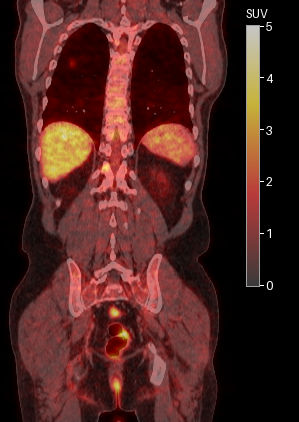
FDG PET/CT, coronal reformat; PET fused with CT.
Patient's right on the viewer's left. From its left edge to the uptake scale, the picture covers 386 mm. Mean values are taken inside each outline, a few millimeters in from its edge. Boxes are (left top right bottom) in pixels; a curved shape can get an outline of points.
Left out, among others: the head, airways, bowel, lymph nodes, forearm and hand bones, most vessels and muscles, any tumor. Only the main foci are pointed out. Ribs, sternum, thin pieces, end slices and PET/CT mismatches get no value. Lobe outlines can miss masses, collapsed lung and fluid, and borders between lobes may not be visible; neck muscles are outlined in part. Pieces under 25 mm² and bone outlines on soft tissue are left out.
The plane lies in the back part of the trunk.
Liver, (41 122 91 183), SUVmean about 3.2. Left lower lobe (131 43 191 147): SUVmean about 0.7. Right lower lobe (43 60 107 147): SUVmean about 0.8. Left upper lobe, (142 24 182 63), SUVmean about 0.6. Right upper lobe (56 24 108 70): SUVmean about 0.6. Spleen (142 124 193 166): SUVmean about 2.3. Left deep back muscles (117 195 154 267) and (127 0 144 23): SUVmean about 0.9. The right deep back muscles are at (68 201 109 271) and (103 0 120 25), SUVmean about 0.8. The left gluteus maximus is at (170 291 206 413), SUVmean about 0.8. The right gluteus maximus is at (21 289 69 413), SUVmean about 0.8. Left gluteus medius (159 261 179 316): SUVmean about 0.9. Right gluteus medius, (53 263 69 307), SUVmean about 0.8. Left ilium (146 253 160 312): SUVmean about 1.4. Left ischium (150 356 164 383): SUVmean about 0.7. The left hip bone is at (148 343 154 352). The right ilium is at (68 259 83 316), SUVmean about 1.5. Sacrum, (81 274 128 308) and outline 120,274 132,276 133,278 138,276 139,286 148,293 144,307 135,301 129,281 123,280, SUVmean about 1.5. Left scapula outline 204,0 214,0 214,7 207,13 199,28 205,64 203,82 203,56 198,30 190,23 185,22 184,17 187,17 189,21 196,21: SUVmean about 0.7. The right scapula is at outline 31,0 42,0 42,12 46,23 51,24 61,21 48,27 42,38 37,54 34,78 34,62 43,28 32,7, SUVmean about 0.8. The vertebrae (parts of 17 levels) are at (121 6 123 14) and (120 17 128 25) and (104 21 142 35) and (113 36 119 44) and (128 36 133 52) and (110 53 130 68) and (107 68 128 82) and (106 81 127 97) and (105 96 127 112) and (105 113 127 127) and (106 128 112 140) and (119 129 126 140) and (105 144 109 155) and (121 144 127 157) and (100 161 126 188) and (91 180 104 192) and (124 182 135 192) and (109 193 117 205) and (98 201 102 209) and (119 203 121 207) and (122 203 127 209) and (110 214 114 226) and (124 223 126 226) and (110 234 114 247) and (110 251 114 260) and outline 110,263 116,263 122,268 125,268 128,270 128,275 124,275 123,272 116,267 110,267 104,271 102,275 96,277 96,272 98,270 102,270, SUVmean about 2.0. The right ribs are at outline 88,19 100,19 101,21 103,21 103,27 98,23 86,22 81,23 80,25 75,25 74,27 68,29 70,27 70,24 74,23 75,21 87,21 and (60 34 67 40) and (107 34 111 40) and (54 45 61 53) and (109 49 112 57) and (49 60 56 70) and (46 77 50 87) and (43 98 47 110) and (37 120 42 132) and (103 128 105 134) and (99 143 103 151) and (35 148 39 160) and (92 171 98 179) and (42 178 47 187) and (56 199 59 205). Left ribs: (143 21 156 27) and (171 24 181 33) and (134 36 139 44) and (179 38 186 46) and (131 51 133 59) and (183 53 189 63) and (185 68 191 78) and (188 84 191 95) and (189 105 192 113) and (192 126 196 138) and (128 126 130 132) and (128 143 132 155) and (194 156 198 166) and (129 171 134 179) and (185 182 189 188).